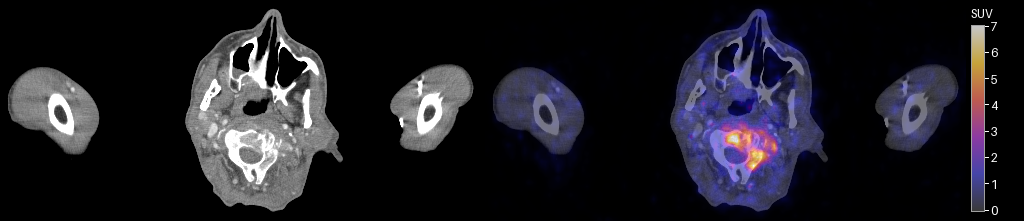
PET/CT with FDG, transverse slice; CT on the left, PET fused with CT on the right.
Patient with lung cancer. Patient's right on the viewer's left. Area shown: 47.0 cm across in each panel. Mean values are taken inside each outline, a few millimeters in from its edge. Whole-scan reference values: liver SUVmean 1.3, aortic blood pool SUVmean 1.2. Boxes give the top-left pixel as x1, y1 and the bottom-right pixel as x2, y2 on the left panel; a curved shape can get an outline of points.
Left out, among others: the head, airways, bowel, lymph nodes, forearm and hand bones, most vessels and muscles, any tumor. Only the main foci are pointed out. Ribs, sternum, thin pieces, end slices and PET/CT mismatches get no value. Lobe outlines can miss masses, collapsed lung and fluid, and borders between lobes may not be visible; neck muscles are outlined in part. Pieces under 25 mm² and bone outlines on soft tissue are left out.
Level of the upper cervical spine.
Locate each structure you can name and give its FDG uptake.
| Structure | Location | Uptake |
|---|---|---|
| left humerus | x1=417 y1=92 x2=441 y2=133 | SUVmean 0.3 |
| right humerus | x1=48 y1=92 x2=73 y2=134 | SUVmean 0.3 |
| cervical vertebra | x1=225 y1=130 x2=276 y2=183 | overlapped by the focus |
There is a focus of increased uptake at the edge of the spine (peak above SUV 7, the top of the scale), at x1=237 y1=122 x2=292 y2=171. At the edge of a vertebra, degenerative change or muscle can take up FDG; infection, inflammation or a tumor can look the same.